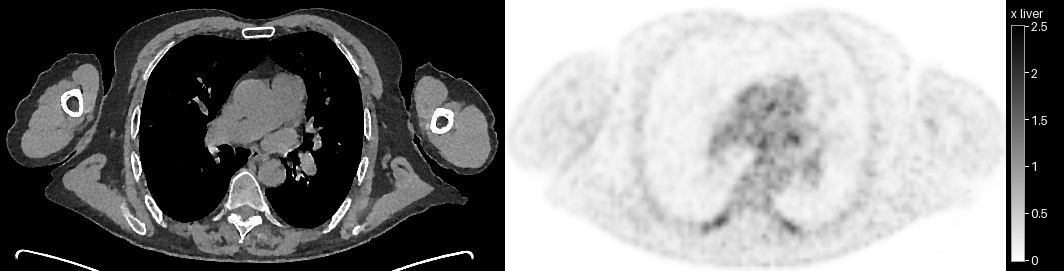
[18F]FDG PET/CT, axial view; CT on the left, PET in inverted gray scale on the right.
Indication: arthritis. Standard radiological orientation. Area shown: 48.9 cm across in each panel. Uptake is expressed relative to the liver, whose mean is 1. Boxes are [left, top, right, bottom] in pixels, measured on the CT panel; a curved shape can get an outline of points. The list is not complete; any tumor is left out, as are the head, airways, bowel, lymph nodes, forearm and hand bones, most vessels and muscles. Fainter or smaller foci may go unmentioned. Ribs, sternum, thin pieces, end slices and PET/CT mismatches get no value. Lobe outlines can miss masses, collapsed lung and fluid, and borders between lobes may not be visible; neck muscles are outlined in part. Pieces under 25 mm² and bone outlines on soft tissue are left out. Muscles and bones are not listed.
The slice passes through the chest.
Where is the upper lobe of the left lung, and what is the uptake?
At [268, 31, 364, 171]; about 0.2 x liver.
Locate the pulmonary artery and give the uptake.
Outline 278,75 294,76 302,82 302,98 292,114 254,140 213,143 210,135 215,128 256,118 269,109 272,81; about 0.9 x liver.
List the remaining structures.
Aorta: [234, 80, 269, 114] and [259, 160, 286, 186]; about 0.8 x liver
Lower lobe of the left lung: [265, 161, 356, 228]; about 0.2 x liver
Upper lobe of the right lung: [139, 35, 267, 151]; about 0.1 x liver
Lower lobe of the right lung: [139, 141, 249, 222]; about 0.2 x liver
Focal uptake in the chest, right of the midline, next to the right paraspinal muscles, at [210, 218, 220, 225]: up to 1.7 x liver.